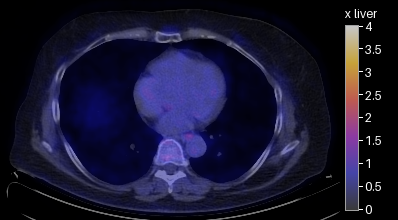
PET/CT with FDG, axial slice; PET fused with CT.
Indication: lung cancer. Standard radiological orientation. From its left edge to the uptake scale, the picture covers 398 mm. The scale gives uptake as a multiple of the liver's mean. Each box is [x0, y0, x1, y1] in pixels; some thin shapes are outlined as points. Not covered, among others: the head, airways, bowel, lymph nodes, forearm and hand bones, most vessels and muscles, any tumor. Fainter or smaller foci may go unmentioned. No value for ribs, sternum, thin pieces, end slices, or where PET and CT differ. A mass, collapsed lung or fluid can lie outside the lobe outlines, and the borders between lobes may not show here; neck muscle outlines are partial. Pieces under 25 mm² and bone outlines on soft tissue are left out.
Thoracic level.
Left lower lobe, [191, 108, 275, 182], mean uptake 0.2 times the liver's. Right lower lobe [60, 95, 160, 183]: mean uptake 0.3 times the liver's. Right middle lobe, [60, 39, 165, 114], mean uptake 0.2 times the liver's. The left upper lobe is at outline 198,39 222,43 254,63 273,90 274,109 257,107 238,112 222,123 216,123 227,107 229,98 228,79 223,67 200,48 175,45, mean uptake 0.2 times the liver's. Myocardium, outline 201,62 218,66 225,82 223,103 209,118 203,118 200,114 212,105 217,93 216,81 210,72 202,71 190,88 175,87, mean uptake 0.7 times the liver's. Left atrium, [157, 105, 199, 133], mean uptake 0.8 times the liver's. Right atrium, [132, 75, 162, 117], mean uptake 0.8 times the liver's. Left ventricle, [173, 71, 216, 114], mean uptake 0.8 times the liver's. Right ventricle, [152, 52, 198, 90], mean uptake 0.7 times the liver's. The aorta is at [186, 135, 206, 157], mean uptake 0.8 times the liver's. The left deep back muscles are at [174, 180, 205, 194], mean uptake 0.5 times the liver's. Right deep back muscles, [137, 179, 166, 194], mean uptake 0.5 times the liver's. Left scapula at [281, 142, 297, 153]. The sternum is at [156, 32, 180, 42]. The vertebrae (parts of two levels) are at [156, 139, 183, 165] and [155, 172, 185, 184] and [168, 185, 171, 192], mean uptake 0.9 times the liver's. Right ribs at [85, 37, 107, 51] and [55, 67, 64, 81] and [52, 101, 59, 122] and [65, 144, 91, 179]. Left ribs: [230, 43, 264, 70] and [275, 89, 280, 102] and [274, 116, 281, 134] and [246, 149, 269, 178].